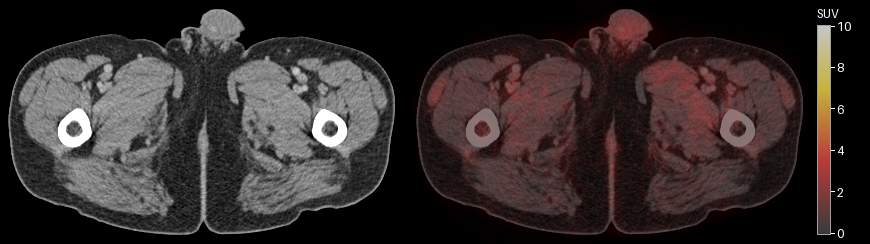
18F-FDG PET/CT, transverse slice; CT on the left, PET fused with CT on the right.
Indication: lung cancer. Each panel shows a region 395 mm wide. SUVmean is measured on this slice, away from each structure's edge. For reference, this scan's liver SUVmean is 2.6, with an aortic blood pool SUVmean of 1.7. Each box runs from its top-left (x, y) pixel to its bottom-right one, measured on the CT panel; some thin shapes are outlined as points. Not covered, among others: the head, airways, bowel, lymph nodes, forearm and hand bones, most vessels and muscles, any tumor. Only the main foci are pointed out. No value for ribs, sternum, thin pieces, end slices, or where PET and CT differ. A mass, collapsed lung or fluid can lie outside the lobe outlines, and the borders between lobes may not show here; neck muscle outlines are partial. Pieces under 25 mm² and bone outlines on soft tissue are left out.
Level of the upper thighs, below the pelvic bones.
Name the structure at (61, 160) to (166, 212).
Right gluteus maximus, mean SUV 0.6.
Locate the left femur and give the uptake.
At (312, 109) to (346, 146); mean SUV 0.7.
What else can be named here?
Right femur: (58, 109) to (91, 146); mean SUV 0.8
Left gluteus maximus: (244, 160) to (340, 208); mean SUV 0.6